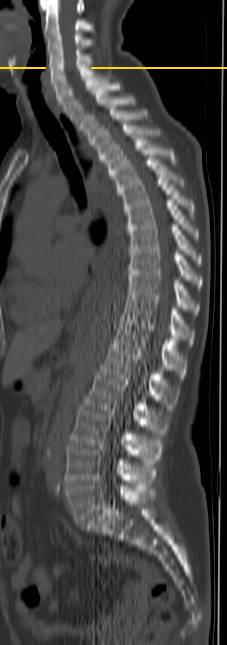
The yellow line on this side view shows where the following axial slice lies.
Level: C5.
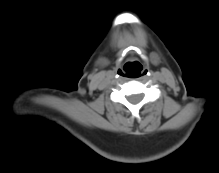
Axial CT, soft-tissue window.
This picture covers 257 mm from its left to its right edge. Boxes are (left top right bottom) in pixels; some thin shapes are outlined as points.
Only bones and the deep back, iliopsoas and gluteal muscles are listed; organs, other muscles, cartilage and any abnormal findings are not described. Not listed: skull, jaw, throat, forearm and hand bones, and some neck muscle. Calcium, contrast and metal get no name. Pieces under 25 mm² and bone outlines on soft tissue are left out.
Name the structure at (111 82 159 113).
C5.
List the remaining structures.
Part of C4: (128 81 136 86)